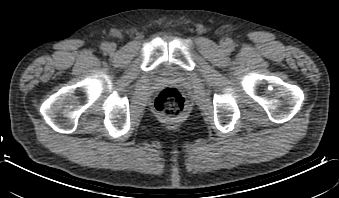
Transverse CT slice, soft-tissue window.
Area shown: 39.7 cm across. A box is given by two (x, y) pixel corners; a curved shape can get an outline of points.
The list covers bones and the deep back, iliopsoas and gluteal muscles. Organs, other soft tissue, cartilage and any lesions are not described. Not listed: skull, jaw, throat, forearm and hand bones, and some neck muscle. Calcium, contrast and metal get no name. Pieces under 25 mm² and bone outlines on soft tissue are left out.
Pelvis.
Structures:
- Left ischium: (213, 94)-(239, 132)
- Left pubis: (169, 39)-(194, 69)
- Right ischium: (104, 96)-(129, 137)
- Right pubis: (141, 38)-(166, 70)
- Left femur: (242, 72)-(303, 122)
- Right femur: (40, 73)-(112, 133)
- Left gluteus maximus: (187, 121)-(304, 172)
- Right gluteus maximus: (42, 133)-(160, 173)
- Left iliopsoas muscle: (239, 45)-(267, 69)
- Right iliopsoas muscle: (74, 50)-(97, 71)